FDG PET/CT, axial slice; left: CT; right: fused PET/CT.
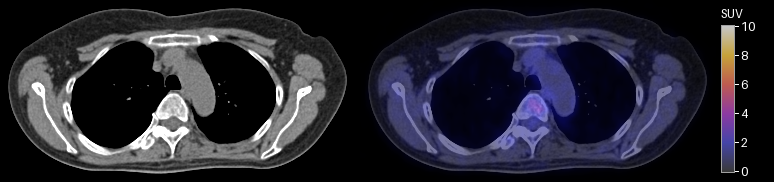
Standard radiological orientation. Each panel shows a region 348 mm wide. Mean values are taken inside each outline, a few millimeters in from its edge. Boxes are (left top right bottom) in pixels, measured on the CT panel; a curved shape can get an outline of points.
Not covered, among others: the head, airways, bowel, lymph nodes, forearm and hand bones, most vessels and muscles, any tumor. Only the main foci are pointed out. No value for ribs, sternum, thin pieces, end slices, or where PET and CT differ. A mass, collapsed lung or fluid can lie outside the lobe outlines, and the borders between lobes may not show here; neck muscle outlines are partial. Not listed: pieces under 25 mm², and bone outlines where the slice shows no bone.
The slice passes through the chest.
On this slice:
- Lower lobe of the left lung: (211 137 228 142)
- Upper lobe of the left lung: (197 43 274 141); mean SUV 0.4
- Upper lobe of the right lung: (72 43 166 147); mean SUV 0.4
- Aorta: (178 62 214 114); mean SUV 1.2
- Left paraspinal muscles: (178 137 206 156); mean SUV 0.6
- Right paraspinal muscles: (140 140 168 159); mean SUV 0.8
- Left scapula: outline 307,86 310,87 309,92 299,100 296,115 278,138 279,150 262,157 294,114 297,92
- Right scapula: outline 35,82 43,86 46,109 59,131 75,151 67,149 66,143 48,118 42,98 32,87
- Sternum: (148 34 200 46)
- Vertebrae (parts of two levels): (156 94 187 121) and outline 182,127 189,130 177,140 172,153 170,145 160,135 153,133 153,131 159,130 174,133 and (155 127 164 130) and (142 137 152 149); mean SUV 2.2
- Right ribs: (92 48 108 64) and (66 78 74 91) and (64 103 71 122) and (127 115 157 148) and (80 134 114 154)
- Left ribs: (249 51 268 67) and (275 86 282 105) and (252 120 270 141)